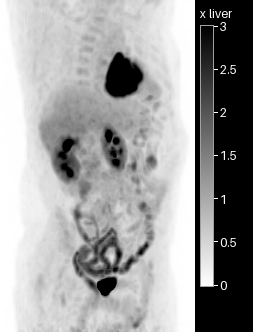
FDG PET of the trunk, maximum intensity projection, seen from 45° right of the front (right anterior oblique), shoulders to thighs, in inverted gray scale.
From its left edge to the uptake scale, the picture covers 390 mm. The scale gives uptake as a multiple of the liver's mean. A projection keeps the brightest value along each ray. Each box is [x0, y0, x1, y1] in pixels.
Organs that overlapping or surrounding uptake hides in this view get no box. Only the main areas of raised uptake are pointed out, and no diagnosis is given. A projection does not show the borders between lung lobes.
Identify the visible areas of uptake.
[{"structure": "liver", "location": "[39, 85, 144, 180]", "uptake": "projected value about 1.2 x the liver's mean"}, {"structure": "left kidney", "location": "[97, 119, 129, 177]", "uptake": "peak over 3 x liver, where the scale ends"}, {"structure": "right kidney", "location": "[49, 131, 84, 190]", "uptake": "peak over 3 x liver, where the scale ends"}, {"structure": "urinary bladder", "location": "[85, 259, 120, 297]", "uptake": "peak over 3 x liver, where the scale ends"}]
An area of increased uptake lies in the chest, left of the midline, covering [103, 51, 145, 97]; peak over 3 x liver, where the scale ends.
Further increased uptake at [136, 241, 149, 255], [123, 256, 135, 270], [72, 251, 79, 272] and [86, 279, 97, 290] (brightest of these: peak over 3 x liver, where the scale ends) lies outside the named organs, though on this projection it may overlap them. There is also increased uptake at [98, 236, 123, 260] and [77, 256, 98, 270] on this projection (brightest of these: peak over 3 x liver, where the scale ends).